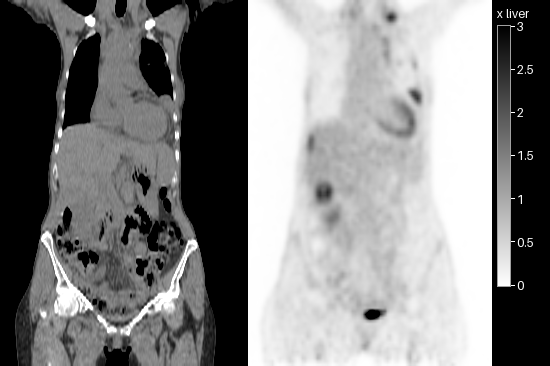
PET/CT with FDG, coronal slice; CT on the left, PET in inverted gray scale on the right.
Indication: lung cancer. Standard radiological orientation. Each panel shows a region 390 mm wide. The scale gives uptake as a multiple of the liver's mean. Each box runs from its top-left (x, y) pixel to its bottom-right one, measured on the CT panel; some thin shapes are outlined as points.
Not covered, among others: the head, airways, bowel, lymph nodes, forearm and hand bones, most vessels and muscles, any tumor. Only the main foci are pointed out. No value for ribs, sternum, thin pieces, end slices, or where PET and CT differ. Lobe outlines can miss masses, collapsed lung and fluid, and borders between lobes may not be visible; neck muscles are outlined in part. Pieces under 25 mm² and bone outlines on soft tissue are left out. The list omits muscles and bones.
The plane lies in the front part of the trunk.
[{"structure": "bladder", "location": "(106, 310) to (137, 321)", "uptake": "peak above the display maximum of 3 x liver"}, {"structure": "right kidney", "location": "(73, 203) to (83, 215)"}, {"structure": "liver", "location": "(58, 125) to (156, 205)", "uptake": "here 1.0 times the whole liver's mean away from the focus"}, {"structure": "lower lobe of the right lung", "location": "(64, 119) to (89, 127)"}, {"structure": "middle lobe of the right lung", "location": "(64, 78) to (96, 121)", "uptake": "about 0.3 x liver"}, {"structure": "upper lobe of the left lung", "location": "(140, 38) to (171, 96)", "uptake": "about 0.4 x liver"}, {"structure": "upper lobe of the right lung", "location": "(68, 34) to (99, 80)", "uptake": "about 0.3 x liver"}, {"structure": "pancreas", "location": "(124, 181) to (132, 196)"}, {"structure": "spleen", "location": "(157, 144) to (173, 184)", "uptake": "about 0.7 x liver"}, {"structure": "stomach with its contents", "location": "(131, 160) to (157, 205)", "uptake": "about 0.6 x liver"}, {"structure": "left lobe of the thyroid", "location": "(127, 0) to (132, 8)"}, {"structure": "right lobe of the thyroid", "location": "(111, 0) to (115, 12)"}, {"structure": "heart muscle", "location": "outline (140, 97) (145, 97) (146, 100) (151, 100) (152, 103) (157, 103) (158, 106) (161, 106) (167, 127) (165, 134) (159, 140) (143, 140) (142, 137) (136, 137) (135, 134) (127, 134) (123, 127) (122, 116) (125, 116) (128, 124) (135, 128) (136, 131) (139, 131) (140, 135) (148, 135) (149, 138) (152, 138) (153, 135) (161, 134) (163, 122) (158, 109) (154, 108) (153, 105) (138, 105) (136, 100) (139, 100)"}, {"structure": "right atrium", "location": "(91, 88) to (120, 127)", "uptake": "about 0.8 x liver"}, {"structure": "left ventricle", "location": "(122, 100) to (162, 137)", "uptake": "about 1.0 x liver"}, {"structure": "aorta", "location": "(105, 44) to (130, 102) and (106, 178) to (122, 212)", "uptake": "about 0.8 x liver"}, {"structure": "left external iliac or femoral artery", "location": "(153, 282) to (157, 287)"}, {"structure": "right iliac artery", "location": "(78, 272) to (83, 281)"}, {"structure": "left external iliac or femoral vein", "location": "(151, 288) to (156, 296)"}, {"structure": "right iliac or femoral vein", "location": "(79, 278) to (83, 287)"}, {"structure": "pulmonary artery", "location": "(120, 66) to (139, 87)", "uptake": "about 0.8 x liver"}]
On PET there is increased uptake at (116, 310) to (134, 318), in or next to the bladder (peak above the display maximum of 3 x liver).
There is a focus of increased uptake in the lower neck or upper chest, left of the midline (up to 2.5 x liver), at (137, 13) to (148, 21). Focal uptake over the liver, at (70, 188) to (82, 199): up to 2.5 x liver. There is a focus of increased uptake in the chest, left of the midline, next to the upper lobe of the left lung (up to 2.3 x liver), at (161, 91) to (173, 102).